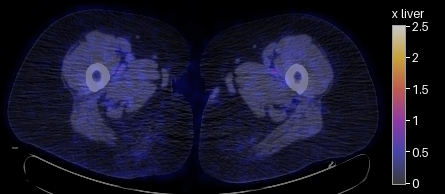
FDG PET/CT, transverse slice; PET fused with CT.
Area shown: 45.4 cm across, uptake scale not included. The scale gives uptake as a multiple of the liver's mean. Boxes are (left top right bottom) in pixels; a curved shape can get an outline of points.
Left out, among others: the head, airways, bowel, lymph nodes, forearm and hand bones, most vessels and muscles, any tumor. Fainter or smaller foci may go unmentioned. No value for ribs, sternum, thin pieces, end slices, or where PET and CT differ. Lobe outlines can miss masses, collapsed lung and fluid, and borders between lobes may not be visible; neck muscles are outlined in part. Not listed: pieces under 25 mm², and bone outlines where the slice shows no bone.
Level of the upper thighs, below the pelvic bones.
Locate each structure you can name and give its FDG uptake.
| Structure | Location | Uptake |
|---|---|---|
| left gluteus maximus | (260 104 319 152) | mean uptake 0.2 times the liver's |
| right gluteus maximus | (75 104 112 141) | mean uptake 0.2 times the liver's |
| left femur | (285 64 308 93) | mean uptake 0.2 times the liver's |
| right femur | (86 63 109 91) | mean uptake 0.3 times the liver's |